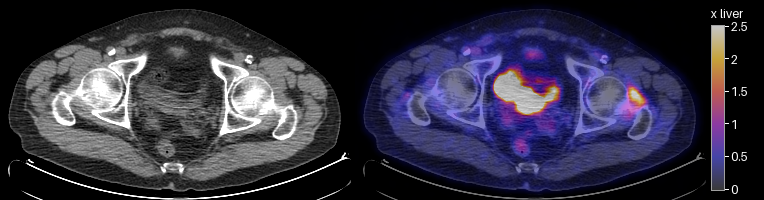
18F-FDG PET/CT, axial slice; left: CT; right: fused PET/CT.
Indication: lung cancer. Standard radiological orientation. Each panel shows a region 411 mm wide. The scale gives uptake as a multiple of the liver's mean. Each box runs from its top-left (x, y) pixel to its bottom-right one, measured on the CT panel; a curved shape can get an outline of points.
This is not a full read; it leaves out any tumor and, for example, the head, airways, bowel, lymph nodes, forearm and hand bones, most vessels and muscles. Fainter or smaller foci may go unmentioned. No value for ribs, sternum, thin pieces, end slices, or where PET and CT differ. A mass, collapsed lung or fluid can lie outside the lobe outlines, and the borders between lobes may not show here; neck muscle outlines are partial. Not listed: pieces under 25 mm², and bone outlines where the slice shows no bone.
Pelvic level.
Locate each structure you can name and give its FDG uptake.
On this slice:
Urinary bladder: (147, 92) to (161, 102) and (172, 48) to (182, 55)
Left femoral artery: (245, 55) to (253, 63)
Right femoral artery: (106, 47) to (114, 54)
Left femoral vein: (233, 53) to (243, 64)
Right femoral vein: (116, 47) to (125, 56)
Left gluteus maximus: (189, 135) to (308, 178); mean uptake 0.2 times the liver's
Right gluteus maximus: outline (45, 120) (62, 128) (117, 138) (144, 158) (151, 165) (152, 172) (141, 175) (103, 158) (69, 151) (42, 133) (41, 123); mean uptake 0.3 times the liver's
Right gluteus medius: (33, 97) to (51, 115)
Left iliopsoas: (258, 58) to (287, 78); mean uptake 0.3 times the liver's
Right iliopsoas: (72, 48) to (102, 63); mean uptake 0.3 times the liver's
Left ilium, acetabulum and superior pubic ramus: (212, 59) to (259, 135); mean uptake 0.4 times the liver's
Right ilium, acetabulum and superior pubic ramus: outline (143, 55) (144, 64) (130, 78) (128, 85) (129, 127) (105, 121) (92, 114) (95, 108) (108, 106) (119, 89) (119, 81) (107, 69) (108, 65); mean uptake 0.4 times the liver's
Sacrum: (161, 163) to (183, 171)
Left femur: (231, 76) to (296, 138); mean uptake 0.2 times the liver's
Right femur: (53, 67) to (121, 124); mean uptake 0.2 times the liver's
Increased uptake in or close to the urinary bladder lies at (139, 70) to (202, 114); peak over 2.5 x liver, where the scale ends.
There is increased uptake at (275, 89) to (286, 101) (peak over 2.5 x liver, where the scale ends).